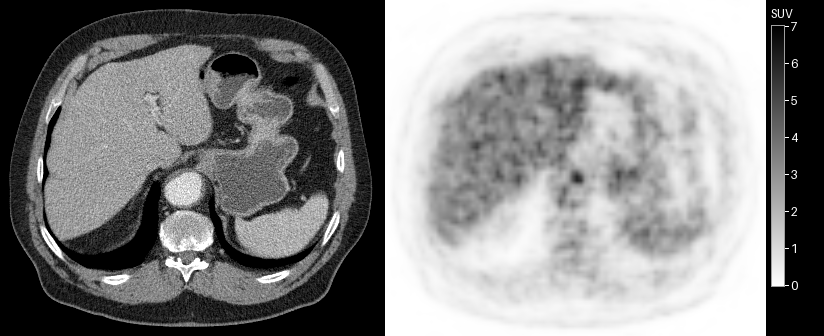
PET/CT with FDG, axial slice; CT on the left, PET in inverted gray scale on the right.
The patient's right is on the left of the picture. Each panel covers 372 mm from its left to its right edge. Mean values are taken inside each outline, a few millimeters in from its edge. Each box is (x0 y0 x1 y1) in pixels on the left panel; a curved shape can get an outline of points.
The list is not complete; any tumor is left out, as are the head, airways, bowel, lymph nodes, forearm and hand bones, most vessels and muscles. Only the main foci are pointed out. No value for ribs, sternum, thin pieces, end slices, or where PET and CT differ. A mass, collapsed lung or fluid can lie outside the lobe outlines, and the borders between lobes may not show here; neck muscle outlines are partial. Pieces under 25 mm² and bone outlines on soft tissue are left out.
Lower chest and upper abdomen.
Liver (45 44 213 239): mean SUV 3.2. Lower lobe of the left lung at outline 211,201 224,240 240,254 262,260 283,260 310,249 295,262 273,266 244,265 234,259 220,242 211,217. Lower lobe of the right lung, outline 153,184 159,192 156,198 156,234 141,262 124,268 102,268 82,265 68,256 62,246 89,257 112,252 132,241 142,225 and (45 109 59 151) and (43 167 47 177), mean SUV 0.3, well below the liver. The spleen is at (236 194 327 257), mean SUV 2.6, below the liver. Stomach with its contents, (200 50 298 216), mean SUV 2.3; in or next to it: SUV up to 5.6 here. Aorta, (165 172 201 205), mean SUV 3.1, similar to the liver. The IVC is at (147 158 163 171). Portal or splenic vein at (145 95 158 111). Left paraspinal muscles, (193 267 259 300), mean SUV 1.2. Right paraspinal muscles (116 266 179 300): mean SUV 1.0. Vertebra: (160 230 212 251) and outline 196,258 204,261 206,266 194,268 186,280 176,266 168,266 165,263 167,260 178,260 187,266. Right ribs at (47 100 59 122) and (37 158 42 182) and (42 229 64 260) and (105 275 129 283). Left ribs at (330 106 338 114) and (337 150 343 171) and (322 214 338 245) and (256 272 287 282).